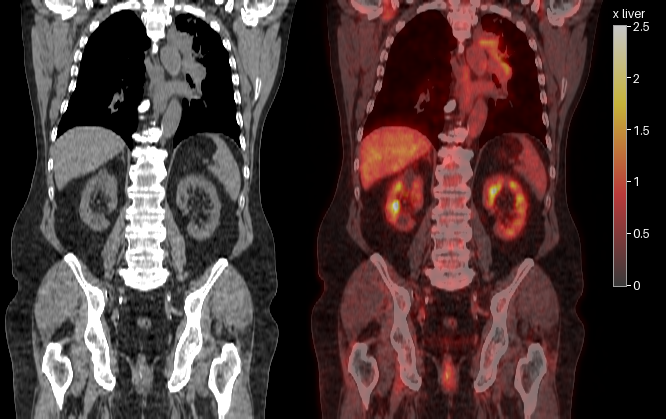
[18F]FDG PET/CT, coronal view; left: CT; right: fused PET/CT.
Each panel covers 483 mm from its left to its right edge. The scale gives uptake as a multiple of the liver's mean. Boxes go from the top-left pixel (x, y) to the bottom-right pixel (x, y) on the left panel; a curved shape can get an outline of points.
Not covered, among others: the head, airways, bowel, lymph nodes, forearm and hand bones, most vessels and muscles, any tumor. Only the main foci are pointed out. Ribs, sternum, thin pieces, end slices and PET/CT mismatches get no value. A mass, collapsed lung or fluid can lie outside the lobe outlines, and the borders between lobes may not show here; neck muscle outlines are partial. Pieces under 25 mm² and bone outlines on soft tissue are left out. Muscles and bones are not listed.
The plane lies in the back part of the trunk.
Right adrenal gland: (121, 150) to (123, 162). The left kidney is at (176, 175) to (220, 240), mean uptake 1.1 times the liver's. The right kidney is at (79, 172) to (116, 230), mean uptake 0.9 times the liver's. Liver, (54, 128) to (123, 190), mean uptake on this slice 1.1 times the whole liver's mean. Left lower lobe (173, 69) to (239, 146): mean uptake 0.2 times the liver's. Right lower lobe, (57, 59) to (145, 146), mean uptake 0.3 times the liver's. Left upper lobe, (189, 19) to (229, 74) and (175, 16) to (186, 24), mean uptake 0.3 times the liver's. Right upper lobe (78, 9) to (149, 80): mean uptake 0.2 times the liver's. The spleen is at (206, 134) to (240, 199), mean uptake 0.6 times the liver's. Aorta (160, 28) to (185, 77) and (161, 97) to (182, 137): mean uptake 0.7 times the liver's. Pulmonary artery: outline (183, 59) (189, 59) (189, 62) (192, 63) (194, 68) (199, 69) (199, 71) (202, 72) (202, 77) (199, 83) (195, 80) (193, 69) (184, 68) (182, 65).
Increased uptake in or close to the left kidney lies at (185, 188) to (191, 193); peak uptake 2.4 times the liver's mean. On PET there is increased uptake at (87, 203) to (92, 212), in or next to the right kidney (peak above 2.5 times the liver's mean, the top of the scale).
There is a focus of increased uptake in the chest, left of the midline, next to the pulmonary artery (peak uptake 1.5 times the liver's mean), at (198, 66) to (201, 68).